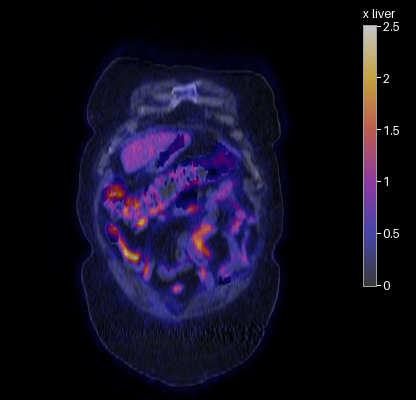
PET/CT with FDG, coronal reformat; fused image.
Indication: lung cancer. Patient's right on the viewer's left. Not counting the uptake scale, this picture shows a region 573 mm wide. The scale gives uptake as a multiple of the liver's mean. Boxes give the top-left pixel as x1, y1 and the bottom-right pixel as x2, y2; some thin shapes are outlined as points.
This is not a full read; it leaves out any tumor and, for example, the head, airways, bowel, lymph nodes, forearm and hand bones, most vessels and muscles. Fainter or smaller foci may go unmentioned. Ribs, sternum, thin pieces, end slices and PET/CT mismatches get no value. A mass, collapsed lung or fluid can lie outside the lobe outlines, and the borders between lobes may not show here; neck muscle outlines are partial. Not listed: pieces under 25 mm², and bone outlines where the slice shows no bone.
The plane lies in the front part of the trunk.
Anatomy and uptake:
- Liver: x1=120 y1=131 x2=175 y2=171; here 0.9 times the whole liver's mean
- Stomach: x1=146 y1=131 x2=190 y2=174; mean uptake 0.6 times the liver's
- Sternum: x1=171 y1=84 x2=197 y2=108
There is also increased uptake at x1=124 y1=250 x2=137 y2=258 and x1=139 y1=219 x2=142 y2=224 (brightest of these: peak above 2.5 times the liver's mean, the top of the scale), outside the named organs.